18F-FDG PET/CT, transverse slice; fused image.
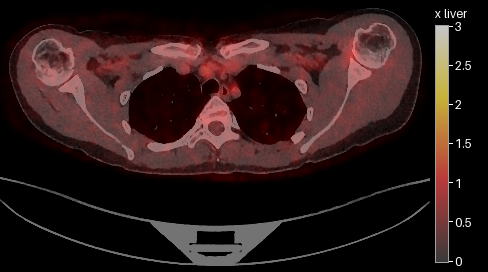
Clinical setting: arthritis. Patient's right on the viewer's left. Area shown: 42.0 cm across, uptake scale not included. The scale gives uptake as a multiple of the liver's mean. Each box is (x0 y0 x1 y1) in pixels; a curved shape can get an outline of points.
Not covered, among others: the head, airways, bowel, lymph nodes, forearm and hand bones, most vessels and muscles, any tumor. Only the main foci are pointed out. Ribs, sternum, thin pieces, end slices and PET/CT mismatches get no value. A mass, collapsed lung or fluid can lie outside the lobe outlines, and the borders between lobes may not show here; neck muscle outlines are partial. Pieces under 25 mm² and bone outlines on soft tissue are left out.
The slice passes through the chest.
| Structure | Location | Uptake |
|---|---|---|
| left upper lobe | (231 65 306 144) | mean uptake 0.2 times the liver's |
| right upper lobe | (129 67 208 143) | mean uptake 0.2 times the liver's |
| left deep back muscles | (220 142 249 159) | mean uptake 0.4 times the liver's |
| right deep back muscles | (183 140 213 159) | mean uptake 0.3 times the liver's |
| left clavicle | (221 39 266 60) | mean uptake 0.5 times the liver's |
| right clavicle | (154 42 199 60) | mean uptake 0.6 times the liver's |
| left humerus | (353 22 395 67) | mean uptake 0.3 times the liver's |
| right humerus | (32 37 73 86) | mean uptake 0.4 times the liver's |
| left scapula | outline 352,57 364,67 369,68 371,73 352,88 339,118 331,129 327,130 306,152 303,152 301,148 325,130 340,112 347,95 347,74 | mean uptake 0.6 times the liver's |
| right scapula | outline 72,74 78,74 81,80 88,115 106,133 130,148 133,153 131,159 114,139 95,126 70,93 60,92 59,85 | mean uptake 0.5 times the liver's |
| vertebrae (parts of two levels) | (200 97 227 119) and (188 114 239 147) | - |
| right ribs | (143 66 162 79) and (120 91 129 104) and outline 198,118 201,120 200,126 181,145 167,150 151,150 148,147 150,143 176,142 194,126 and (122 120 130 133) | - |
| left ribs | (257 65 279 73) and (294 80 306 93) and (307 108 312 119) and (232 117 238 128) and (291 132 303 142) | - |